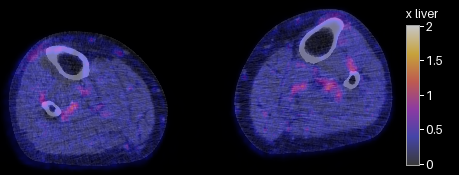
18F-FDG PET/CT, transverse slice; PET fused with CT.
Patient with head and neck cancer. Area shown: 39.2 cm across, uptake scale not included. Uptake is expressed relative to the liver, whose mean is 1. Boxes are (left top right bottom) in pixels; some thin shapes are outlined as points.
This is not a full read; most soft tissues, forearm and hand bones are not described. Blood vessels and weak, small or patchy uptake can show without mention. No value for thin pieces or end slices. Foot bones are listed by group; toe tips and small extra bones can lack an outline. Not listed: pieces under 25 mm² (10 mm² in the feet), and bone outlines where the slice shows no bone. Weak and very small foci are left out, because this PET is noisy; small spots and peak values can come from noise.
Lower legs.
Anatomy and uptake:
- Left fibula: (344 71 359 89)
- Right fibula: (41 101 60 116)
- Left tibia: (299 17 343 63); mean uptake 0.1 times the liver's
- Right tibia: (45 45 89 80); mean uptake 0.2 times the liver's